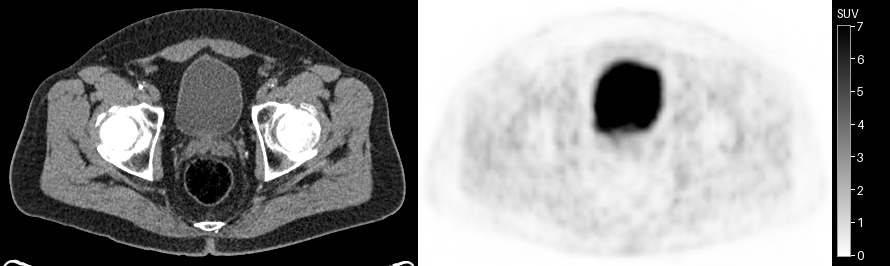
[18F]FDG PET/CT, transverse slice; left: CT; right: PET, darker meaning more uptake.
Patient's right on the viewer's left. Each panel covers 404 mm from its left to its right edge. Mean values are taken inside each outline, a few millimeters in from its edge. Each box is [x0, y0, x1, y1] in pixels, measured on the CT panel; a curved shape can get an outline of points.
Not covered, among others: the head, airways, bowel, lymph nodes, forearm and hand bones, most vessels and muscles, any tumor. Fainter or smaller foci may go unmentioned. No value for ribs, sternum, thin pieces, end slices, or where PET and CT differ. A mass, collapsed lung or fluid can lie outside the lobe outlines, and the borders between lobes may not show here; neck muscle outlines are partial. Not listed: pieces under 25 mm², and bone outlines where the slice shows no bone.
Pelvic level.
| Structure | Location | Uptake |
|---|---|---|
| urinary bladder | [175, 57, 242, 136] | peak above SUV 7, the top of the scale |
| left external iliac or femoral artery | [267, 78, 278, 86] | - |
| right external iliac or femoral artery | [139, 81, 147, 88] | - |
| left external iliac or femoral vein | [256, 86, 267, 100] | - |
| right external iliac or femoral vein | [148, 86, 159, 100] | - |
| left gluteus maximus | outline 359,166 366,166 369,172 369,193 364,199 302,214 264,233 252,236 233,233 234,224 265,201 332,180 | SUVmean 0.8 |
| right gluteus maximus | outline 51,163 76,180 121,187 146,198 178,218 186,226 186,233 181,236 157,233 109,211 83,207 53,196 45,186 | SUVmean 1.0 |
| left gluteus medius | [327, 117, 364, 174] | SUVmean 1.1 |
| right gluteus medius | [47, 106, 87, 177] | SUVmean 1.4 |
| left gluteus minimus | [317, 104, 344, 162] | SUVmean 1.0 |
| right gluteus minimus | outline 77,127 82,127 95,150 109,165 93,162 83,153 74,139 | SUVmean 1.3 |
| left iliopsoas | [271, 72, 329, 102] | SUVmean 1.1 |
| right iliopsoas | [96, 74, 139, 103] | SUVmean 1.1 |
| left ilium and acetabulum | [251, 101, 315, 180] | SUVmean 1.1 |
| right ilium and acetabulum | [102, 103, 163, 180] | SUVmean 1.0 |
| coccyx or lowest sacrum | [196, 221, 223, 231] | - |
| left femur | [276, 107, 321, 152] | SUVmean 0.6 |
| right femur | [98, 114, 137, 150] | SUVmean 0.6 |